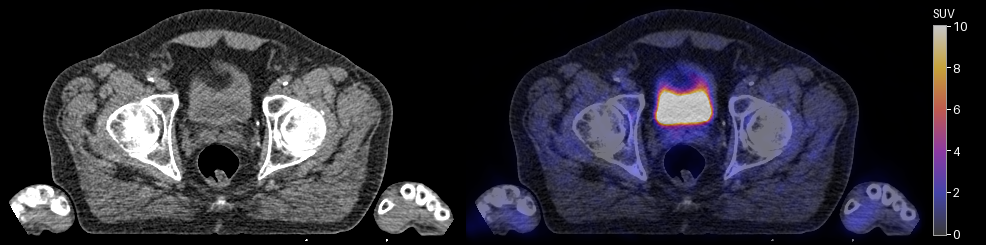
FDG PET/CT, transverse slice; left: CT; right: fused PET/CT.
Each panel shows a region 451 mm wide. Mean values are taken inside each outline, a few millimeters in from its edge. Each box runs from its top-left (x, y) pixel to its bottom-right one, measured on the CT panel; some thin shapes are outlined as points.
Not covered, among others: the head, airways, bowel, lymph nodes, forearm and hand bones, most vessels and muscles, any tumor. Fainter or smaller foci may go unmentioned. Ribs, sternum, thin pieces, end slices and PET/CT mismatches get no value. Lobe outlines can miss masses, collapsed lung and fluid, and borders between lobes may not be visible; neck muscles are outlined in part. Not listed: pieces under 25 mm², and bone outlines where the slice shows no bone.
Pelvic level.
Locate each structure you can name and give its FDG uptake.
Bladder (188, 82) to (251, 123): peak above the display maximum of SUV 10. Left external iliac or femoral artery at (280, 74) to (291, 84). The right external iliac or femoral artery is at (146, 71) to (156, 81). Left external iliac or femoral vein: (269, 81) to (280, 93). The right external iliac or femoral vein is at (155, 78) to (168, 90). Left gluteus maximus, (251, 162) to (364, 218), mean SUV 0.6. Right gluteus maximus, (80, 165) to (191, 218), mean SUV 0.4. Left gluteus medius (326, 107) to (371, 174): mean SUV 0.9. Right gluteus medius (63, 111) to (97, 163): mean SUV 1.0. The left gluteus minimus is at outline (345, 96) (350, 96) (353, 101) (347, 132) (330, 157) (317, 163) (318, 154) (340, 120) (340, 101), mean SUV 1.0. Right gluteus minimus at (89, 133) to (120, 160). Left iliopsoas muscle, (288, 70) to (334, 98), mean SUV 0.8. Right iliopsoas muscle (107, 71) to (145, 95): mean SUV 0.7. Left pelvic bone around the acetabulum, (258, 94) to (316, 180), mean SUV 0.8. Right pelvic bone around the acetabulum, (131, 93) to (179, 180), mean SUV 1.2. Coccyx or lowest sacrum at (217, 199) to (225, 206). Left femur (280, 106) to (326, 150): mean SUV 0.5. Right femur, (105, 102) to (159, 153), mean SUV 0.6.